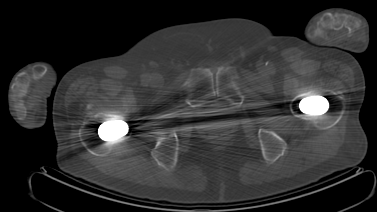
Transverse CT slice, bone window.
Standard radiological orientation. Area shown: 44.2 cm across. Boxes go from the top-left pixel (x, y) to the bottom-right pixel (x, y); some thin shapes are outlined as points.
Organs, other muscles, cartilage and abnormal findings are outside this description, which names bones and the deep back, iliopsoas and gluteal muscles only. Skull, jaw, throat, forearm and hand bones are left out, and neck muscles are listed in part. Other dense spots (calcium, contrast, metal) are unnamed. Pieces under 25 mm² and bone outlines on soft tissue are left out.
The slice passes through the pelvis.
Structures:
- Left hip bone: (258, 126) to (286, 164)
- Left pubic bone: (215, 67) to (243, 104)
- Right hip bone: (151, 130) to (177, 170)
- Right pubic bone: (182, 68) to (213, 89)
- Left femur: (297, 92) to (342, 129)
- Right femur: (85, 108) to (128, 156) and (73, 129) to (86, 140) and (80, 121) to (87, 124)
- Left gluteus maximus: (241, 136) to (338, 184)
- Right gluteus maximus: (108, 159) to (204, 190)